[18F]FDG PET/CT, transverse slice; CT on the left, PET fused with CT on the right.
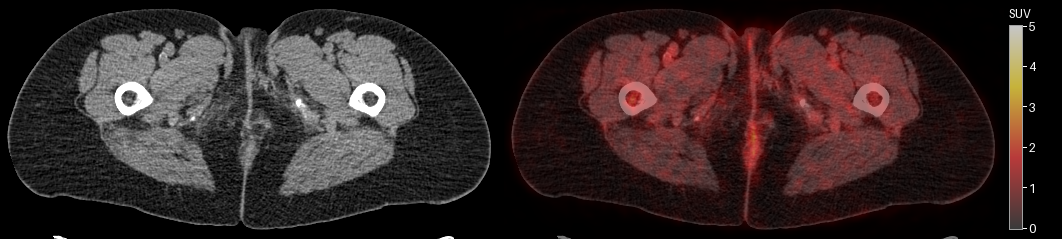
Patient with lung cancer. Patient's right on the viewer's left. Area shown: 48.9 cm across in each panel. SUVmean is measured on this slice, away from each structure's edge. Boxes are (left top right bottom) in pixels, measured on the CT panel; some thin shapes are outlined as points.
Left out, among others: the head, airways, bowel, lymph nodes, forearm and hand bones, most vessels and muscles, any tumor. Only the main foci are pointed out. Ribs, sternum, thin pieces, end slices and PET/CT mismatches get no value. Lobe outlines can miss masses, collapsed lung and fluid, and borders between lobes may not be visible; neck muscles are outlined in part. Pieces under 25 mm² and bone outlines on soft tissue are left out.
Upper thighs.
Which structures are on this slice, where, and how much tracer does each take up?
On this slice:
- Left gluteus maximus: (287 129 389 191); SUVmean 0.6
- Right gluteus maximus: (109 129 209 185); SUVmean 0.6
- Left ischium: (296 98 305 111)
- Left femur: (349 82 384 115); SUVmean 1.1
- Right femur: (115 82 152 115); SUVmean 1.3